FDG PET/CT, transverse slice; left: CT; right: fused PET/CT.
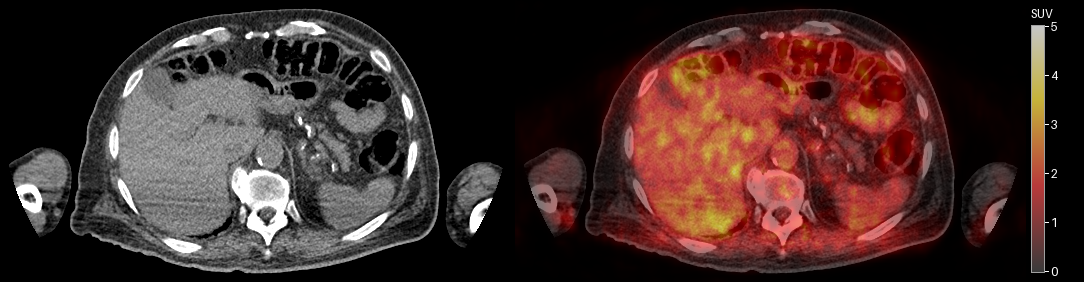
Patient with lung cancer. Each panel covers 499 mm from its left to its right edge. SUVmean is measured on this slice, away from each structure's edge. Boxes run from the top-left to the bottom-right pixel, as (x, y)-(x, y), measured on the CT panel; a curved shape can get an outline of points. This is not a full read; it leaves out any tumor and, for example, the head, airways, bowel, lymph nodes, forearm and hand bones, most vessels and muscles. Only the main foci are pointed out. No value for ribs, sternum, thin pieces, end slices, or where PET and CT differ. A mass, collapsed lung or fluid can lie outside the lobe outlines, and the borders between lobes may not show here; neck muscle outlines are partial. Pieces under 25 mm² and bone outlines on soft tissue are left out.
Abdominal level.
[{"structure": "left adrenal gland", "location": "(300, 154)-(314, 174)"}, {"structure": "gallbladder", "location": "(141, 69)-(173, 105)", "uptake": "SUVmean 1.9"}, {"structure": "liver", "location": "(120, 72)-(268, 233)", "uptake": "SUVmean 2.2"}, {"structure": "right lower lobe", "location": "(220, 220)-(230, 230)"}, {"structure": "pancreas", "location": "(320, 132)-(350, 169)", "uptake": "SUVmean 0.9"}, {"structure": "spleen", "location": "(315, 177)-(394, 228)", "uptake": "SUVmean 1.7"}, {"structure": "stomach", "location": "(240, 70)-(325, 111)", "uptake": "SUVmean 1.4"}, {"structure": "aorta", "location": "(255, 138)-(283, 166)", "uptake": "SUVmean 2.0"}, {"structure": "inferior vena cava", "location": "(224, 144)-(242, 162)", "uptake": "SUVmean 1.9"}, {"structure": "portal and splenic vein", "location": "(315, 143)-(328, 157)"}, {"structure": "left deep back muscles", "location": "(274, 231)-(328, 254)", "uptake": "SUVmean 1.6"}, {"structure": "right deep back muscles", "location": "(214, 234)-(262, 256)", "uptake": "SUVmean 1.2"}, {"structure": "left humerus", "location": "(470, 200)-(488, 232)", "uptake": "SUVmean 0.8"}, {"structure": "right humerus", "location": "(16, 184)-(41, 212)", "uptake": "SUVmean 0.5"}, {"structure": "vertebrae (parts of two levels)", "location": "(243, 173)-(288, 220) and (249, 214)-(259, 222) and (248, 220)-(287, 243)", "uptake": "SUVmean 1.7"}, {"structure": "right ribs", "location": "(123, 70)-(142, 97) and (111, 127)-(117, 157) and (118, 181)-(137, 213) and (241, 207)-(245, 215) and (166, 240)-(200, 251)"}, {"structure": "left ribs", "location": "(371, 52)-(390, 71) and (401, 95)-(411, 119) and (408, 143)-(416, 177) and (287, 201)-(298, 219) and outline (383, 214) (385, 214) (384, 220) (364, 236) (357, 239) (343, 239) (346, 235) (357, 231)"}]